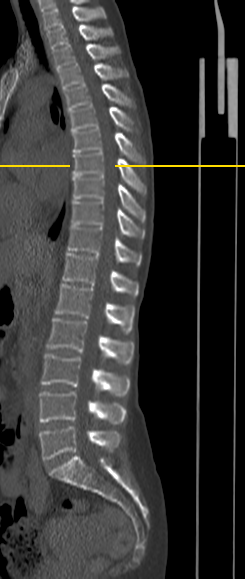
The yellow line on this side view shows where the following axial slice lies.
The slice is at T8.
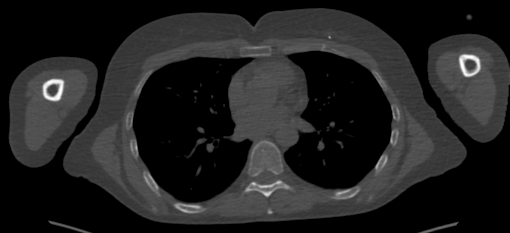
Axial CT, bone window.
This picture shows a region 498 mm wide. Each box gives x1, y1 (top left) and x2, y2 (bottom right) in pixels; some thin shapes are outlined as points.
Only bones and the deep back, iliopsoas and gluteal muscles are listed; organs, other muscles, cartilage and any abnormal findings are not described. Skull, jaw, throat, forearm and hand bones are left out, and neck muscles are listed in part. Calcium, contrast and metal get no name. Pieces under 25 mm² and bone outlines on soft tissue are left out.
[{"structure": "T8 vertebra", "location": "x1=249 y1=141 x2=281 y2=175 and x1=244 y1=181 x2=294 y2=197"}, {"structure": "left 3rd rib", "location": "x1=322 y1=45 x2=342 y2=55"}, {"structure": "left 4th rib", "location": "x1=372 y1=71 x2=386 y2=89"}, {"structure": "left 5th rib", "location": "x1=392 y1=105 x2=398 y2=120"}, {"structure": "left 6th rib", "location": "x1=390 y1=130 x2=397 y2=146"}, {"structure": "left 7th rib", "location": "x1=375 y1=154 x2=386 y2=175"}, {"structure": "left 8th rib", "location": "x1=332 y1=187 x2=358 y2=198"}, {"structure": "right 4th rib", "location": "x1=135 y1=71 x2=151 y2=95"}, {"structure": "right 5th rib", "location": "x1=127 y1=111 x2=132 y2=129"}, {"structure": "right 6th rib", "location": "x1=130 y1=139 x2=137 y2=158"}, {"structure": "right 7th rib", "location": "x1=144 y1=171 x2=160 y2=195"}, {"structure": "right 8th rib", "location": "x1=173 y1=204 x2=205 y2=212"}, {"structure": "sternum", "location": "x1=240 y1=46 x2=270 y2=55"}, {"structure": "left humerus", "location": "x1=458 y1=53 x2=481 y2=77"}, {"structure": "right humerus", "location": "x1=42 y1=78 x2=64 y2=101"}, {"structure": "left deep back muscles", "location": "x1=273 y1=191 x2=314 y2=209"}, {"structure": "right deep back muscles", "location": "x1=222 y1=193 x2=265 y2=210"}]